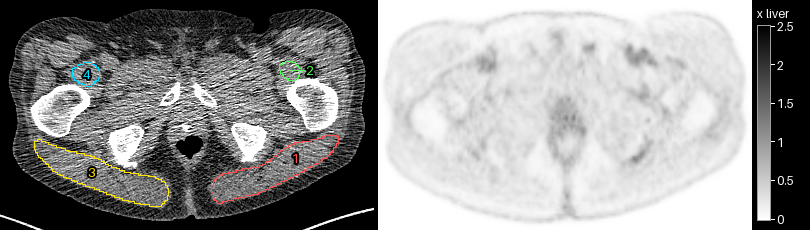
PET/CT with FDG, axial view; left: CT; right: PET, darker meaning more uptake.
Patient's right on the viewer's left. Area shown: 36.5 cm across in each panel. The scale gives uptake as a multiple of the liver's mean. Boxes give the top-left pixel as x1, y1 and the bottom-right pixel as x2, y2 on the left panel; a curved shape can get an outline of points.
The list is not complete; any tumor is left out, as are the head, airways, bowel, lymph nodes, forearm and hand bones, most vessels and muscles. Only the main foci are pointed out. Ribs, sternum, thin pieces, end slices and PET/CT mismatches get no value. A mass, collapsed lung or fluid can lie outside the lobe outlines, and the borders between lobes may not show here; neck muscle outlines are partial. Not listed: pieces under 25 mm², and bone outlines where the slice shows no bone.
Pelvis.
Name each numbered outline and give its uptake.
1: left gluteus maximus, about 0.3 x liver
2: left iliopsoas muscle, about 0.3 x liver
3: right gluteus maximus, about 0.3 x liver
4: right iliopsoas muscle, about 0.3 x liver
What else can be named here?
Left ischium: x1=231 y1=122 x2=265 y2=161; about 0.3 x liver
Left pubis: x1=191 y1=80 x2=216 y2=109; about 0.4 x liver
Right ischium: x1=108 y1=125 x2=142 y2=166; about 0.3 x liver
Right pubis: x1=161 y1=82 x2=181 y2=106
Left femur: x1=286 y1=78 x2=338 y2=130; about 0.2 x liver
Right femur: x1=32 y1=85 x2=89 y2=136; about 0.2 x liver